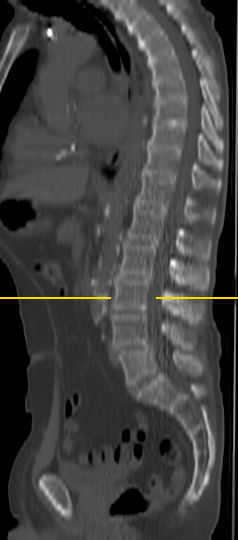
The yellow line on this side view shows where the following axial slice lies.
The line runs through the body of L3.
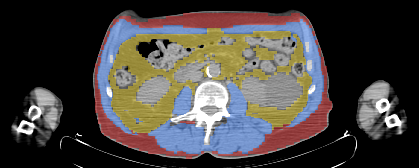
CT, axial slice, soft-tissue window, with three tissues tinted.
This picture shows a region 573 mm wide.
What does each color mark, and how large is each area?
Yellow: visceral fat, 151 cm²
Blue: skeletal muscle, 148 cm²
Red: subcutaneous fat, 99 cm²